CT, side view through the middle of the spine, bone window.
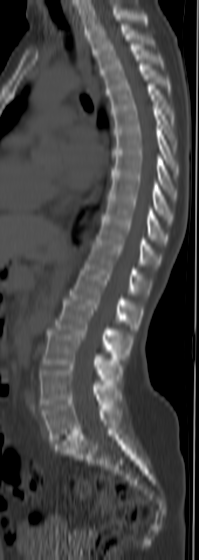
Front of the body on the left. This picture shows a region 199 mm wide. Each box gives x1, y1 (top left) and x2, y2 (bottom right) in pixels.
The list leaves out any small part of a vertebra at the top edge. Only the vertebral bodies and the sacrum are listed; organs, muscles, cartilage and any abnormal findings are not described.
The vertebral bodies shown are:
- C7: x1=76 y1=0 x2=90 y2=14 (cut by the top edge)
- T1: x1=83 y1=14 x2=100 y2=29
- T2: x1=89 y1=30 x2=107 y2=50
- T3: x1=98 y1=49 x2=117 y2=69
- T4: x1=104 y1=70 x2=125 y2=89
- T5: x1=109 y1=85 x2=132 y2=109
- T6: x1=114 y1=110 x2=138 y2=129
- T7: x1=116 y1=130 x2=141 y2=154
- T8: x1=115 y1=155 x2=141 y2=174
- T9: x1=110 y1=175 x2=139 y2=199
- T10: x1=105 y1=200 x2=134 y2=224
- T11: x1=97 y1=224 x2=128 y2=249
- T12: x1=85 y1=250 x2=116 y2=274
- L1: x1=73 y1=275 x2=104 y2=304
- L2: x1=57 y1=303 x2=90 y2=334
- L3: x1=43 y1=334 x2=77 y2=364
- L4: x1=40 y1=370 x2=72 y2=404
- L5: x1=43 y1=405 x2=79 y2=439
- Sacrum and coccyx: x1=54 y1=425 x2=165 y2=549